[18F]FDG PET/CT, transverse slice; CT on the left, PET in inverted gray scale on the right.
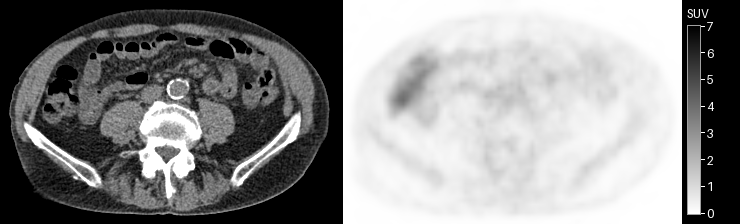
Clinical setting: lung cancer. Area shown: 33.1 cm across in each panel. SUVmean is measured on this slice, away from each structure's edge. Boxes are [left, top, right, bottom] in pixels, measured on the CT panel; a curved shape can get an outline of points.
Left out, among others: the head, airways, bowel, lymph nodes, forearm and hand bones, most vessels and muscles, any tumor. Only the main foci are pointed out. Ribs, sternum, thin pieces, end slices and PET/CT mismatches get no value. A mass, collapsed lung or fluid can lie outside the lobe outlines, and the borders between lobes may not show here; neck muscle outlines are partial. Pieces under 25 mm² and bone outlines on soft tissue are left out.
Level of the iliac crests.
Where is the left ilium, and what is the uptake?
Outline 295,113 300,114 296,138 255,165 239,185 232,184 235,168 264,149; SUVmean about 0.9.
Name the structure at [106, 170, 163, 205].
Right deep back muscles, SUVmean about 0.7.
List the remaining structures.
Right gluteus medius: [47, 156, 70, 172]
Inferior vena cava: [141, 85, 162, 101]; SUVmean about 1.6
Right psoas: [101, 102, 140, 142]; SUVmean about 0.6
Right ilium: outline 24,122 30,123 64,153 91,166 99,176 99,187 88,184 65,162 35,144 27,136; SUVmean about 0.9
Vertebrae (parts of two levels): [143, 104, 200, 138] and outline 151,137 183,142 183,147 193,156 194,167 187,173 182,162 171,163 168,170 170,196 166,193 163,168 157,162 149,162 144,175 144,163 137,153 121,156 124,151 145,148 and [146, 162, 159, 176] and [174, 162, 185, 176]; SUVmean about 1.1
Left psoas: [200, 102, 233, 142]; SUVmean about 0.6
Left deep back muscles: [177, 176, 225, 207]; SUVmean about 0.7
Aorta: [166, 79, 188, 98]; SUVmean about 1.5